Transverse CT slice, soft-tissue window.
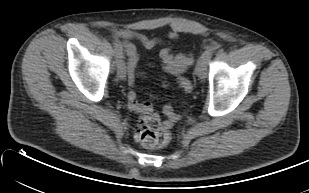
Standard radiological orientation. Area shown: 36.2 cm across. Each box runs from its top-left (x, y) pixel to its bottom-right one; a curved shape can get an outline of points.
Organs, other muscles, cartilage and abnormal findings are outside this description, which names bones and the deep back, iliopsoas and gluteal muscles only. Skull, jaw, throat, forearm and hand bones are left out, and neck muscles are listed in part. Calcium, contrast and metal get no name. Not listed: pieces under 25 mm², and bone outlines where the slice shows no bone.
Pelvic level.
| Structure | Location |
|---|---|
| left ilium and acetabulum | (209, 62) to (254, 116) |
| right ilium | (67, 39) to (108, 101) |
| sacrum | outline (123, 149) (130, 149) (146, 155) (168, 156) (172, 154) (176, 157) (171, 160) (162, 160) (157, 166) (152, 162) (140, 163) (137, 155) (125, 152) |
| left gluteus maximus | (183, 128) to (270, 164) |
| right gluteus maximus | (39, 103) to (123, 159) |
| left gluteus medius | (239, 76) to (287, 127) |
| right gluteus medius | (23, 38) to (61, 102) |
| left gluteus minimus | outline (266, 68) (273, 71) (268, 90) (246, 110) (232, 116) (234, 110) (255, 88) |
| right gluteus minimus | outline (53, 36) (61, 41) (63, 65) (80, 95) (67, 90) (49, 66) (47, 50) |
| left iliopsoas | (222, 45) to (264, 65) |
| right iliopsoas | (67, 26) to (110, 57) |